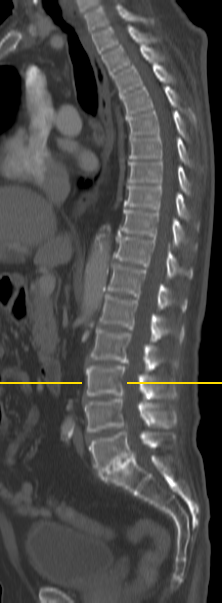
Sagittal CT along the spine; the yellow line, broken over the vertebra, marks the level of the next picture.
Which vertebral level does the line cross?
The line crosses the L3 vertebral body.
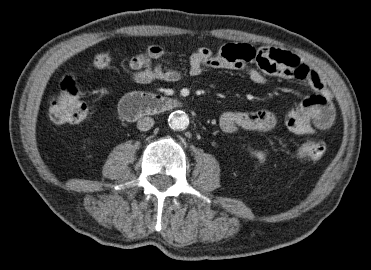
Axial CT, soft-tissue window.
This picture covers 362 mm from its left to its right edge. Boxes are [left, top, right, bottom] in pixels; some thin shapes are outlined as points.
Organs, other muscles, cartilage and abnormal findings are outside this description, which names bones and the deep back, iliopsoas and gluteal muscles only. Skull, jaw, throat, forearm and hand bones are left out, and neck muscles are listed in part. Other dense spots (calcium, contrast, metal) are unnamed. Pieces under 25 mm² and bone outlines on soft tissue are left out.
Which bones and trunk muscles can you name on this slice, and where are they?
The L3 vertebra is at outline 163,139 171,139 182,148 185,181 198,193 181,190 177,195 166,195 158,230 158,198 152,192 144,192 143,186 126,184 141,177 147,145. The left deep back muscles are at [166, 201, 234, 243]. Right deep back muscles: [87, 193, 154, 235]. Left psoas: [193, 150, 218, 192]. The right psoas is at [104, 142, 135, 180].